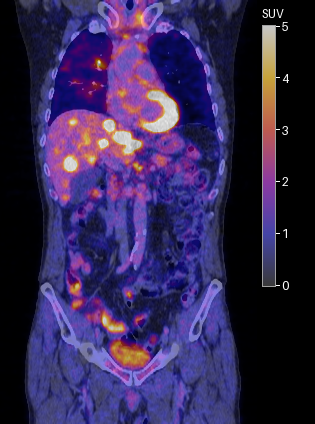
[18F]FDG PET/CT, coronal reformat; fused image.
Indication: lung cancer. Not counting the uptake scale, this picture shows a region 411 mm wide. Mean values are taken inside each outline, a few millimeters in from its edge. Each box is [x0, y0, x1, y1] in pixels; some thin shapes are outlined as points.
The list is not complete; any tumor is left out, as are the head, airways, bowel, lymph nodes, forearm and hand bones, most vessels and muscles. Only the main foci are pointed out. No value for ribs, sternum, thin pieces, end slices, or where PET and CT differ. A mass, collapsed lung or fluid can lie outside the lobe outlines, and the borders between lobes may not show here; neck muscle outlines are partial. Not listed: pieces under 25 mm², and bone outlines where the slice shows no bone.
The plane lies in the middle of the trunk.
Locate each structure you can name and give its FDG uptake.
The urinary bladder is at [109, 345, 149, 369], peak SUV 4.3 in this picture. Gallbladder, [70, 169, 101, 202], SUVmean about 1.1. The liver is at outline 68,111 89,111 90,113 105,116 106,119 100,122 100,127 109,135 112,143 120,146 121,156 134,154 134,158 130,162 125,158 125,164 122,162 119,164 104,153 98,155 95,160 96,156 91,155 91,151 83,153 81,157 85,158 91,165 94,164 88,170 80,170 73,174 69,180 70,198 63,205 60,205 58,193 53,185 48,163 46,162 45,148 46,137 53,120, SUVmean about 2.1. The left lower lobe is at [179, 114, 214, 128]. Right lower lobe, outline 59,99 84,103 103,112 95,112 87,108 71,108 58,113 48,123 51,103, SUVmean about 1.0. Right middle lobe, [52, 75, 106, 112], SUVmean about 1.2. Left upper lobe, [148, 30, 212, 121], SUVmean about 0.8. The right upper lobe is at [56, 30, 110, 76], SUVmean about 1.3. Pancreas [151, 154, 169, 168] and [113, 184, 114, 194]: SUVmean about 2.6. The stomach is at [145, 135, 183, 153], SUVmean about 1.8. The left thyroid lobe is at [131, 11, 135, 25]. Right thyroid lobe: [129, 13, 130, 25] and [124, 11, 126, 16]. Myocardium outline 154,96 167,96 175,103 177,119 174,125 167,130 150,130 142,127 142,120 149,126 161,126 170,119 170,107 166,102 156,100: over SUV 5, where the scale ends. The left atrium is at [139, 107, 145, 117]. Right atrium [107, 92, 135, 123]: SUVmean about 1.8. The left ventricle is at [140, 99, 169, 125], SUVmean about 3.3. Aorta, [115, 43, 145, 98] and [133, 182, 145, 256], SUVmean about 1.5. The left common iliac artery is at [133, 255, 141, 269]. Left external iliac artery: [163, 325, 167, 331]. The right iliac artery is at [115, 257, 132, 273]. Right external iliac artery at [95, 326, 99, 333]. The left external iliac vein is at [160, 332, 167, 344]. The right external iliac or femoral vein is at [96, 332, 103, 344]. Inferior vena cava at [114, 193, 127, 260] and [116, 122, 129, 132]. The portal and splenic vein is at [100, 154, 120, 170] and [150, 165, 155, 172], SUVmean about 1.6. Pulmonary artery, [135, 62, 153, 82], SUVmean about 1.6. Left gluteus medius at [219, 317, 222, 329]. Right gluteus medius at [38, 310, 44, 329]. The left gluteus minimus is at [205, 300, 218, 339], SUVmean about 1.2. The right gluteus minimus is at [45, 298, 56, 348], SUVmean about 1.1. Left iliopsoas [170, 293, 204, 339] and [181, 349, 202, 384]: SUVmean about 0.9. Right iliopsoas [59, 298, 92, 340] and [63, 366, 82, 385]: SUVmean about 1.0. Left ilium outline 212,280 220,281 221,288 213,296 208,306 206,316 201,323 199,335 196,339 190,340 190,326 202,307: SUVmean about 0.9. Left pubic bone, outline 173,345 177,345 175,355 170,357 163,367 150,372 141,384 134,384 132,371 141,370 147,366 159,351 162,355 169,355, SUVmean about 1.6. The right acetabulum and pubic bone are at outline 84,343 91,343 97,353 100,353 103,349 120,368 129,370 131,384 125,384 116,374 109,370 101,369 99,365 89,361 80,350 81,345, SUVmean about 1.5. Right ilium, outline 43,283 49,283 56,301 72,330 74,340 77,341 77,346 62,339 54,310 41,290, SUVmean about 0.9. Left clavicle, [141, 2, 162, 29], SUVmean about 1.3. The right clavicle is at [98, 2, 117, 27], SUVmean about 1.4. Right ribs at [89, 21, 104, 33] and [71, 32, 77, 40] and [59, 51, 64, 59] and [51, 68, 56, 78] and [48, 88, 53, 98] and [45, 109, 49, 121] and [40, 135, 45, 145] and [43, 163, 48, 175] and [49, 188, 56, 198]. Left ribs: [156, 23, 172, 33] and [181, 32, 188, 38] and [196, 47, 200, 59] and [205, 64, 209, 74] and [206, 84, 210, 93] and [212, 103, 216, 115] and [217, 128, 222, 140] and [219, 159, 224, 173] and [210, 188, 218, 196] and [211, 212, 213, 215].
On PET there is increased uptake at [125, 356, 130, 359] and [136, 353, 141, 355], in or next to the urinary bladder (brightest of these: peak SUV 4.3 in this picture).
Focal uptake in the right lung field, in or next to the right upper lobe, at [94, 58, 105, 68]: peak over SUV 5, where the scale ends. There is a focus of increased uptake in the lower neck or upper chest, near the midline, next to the left clavicle and the left thyroid lobe (peak SUV 4.4 in this picture), at [134, 11, 141, 25]. There is a focus of increased uptake in the chest, near the midline (peak SUV 4.0 in this picture), at [122, 34, 128, 38]. Focal uptake in the chest, near the midline, next to the aorta, at [140, 43, 145, 50]: peak SUV 3.4 in this picture.
There is increased uptake outside the named organs at [102, 317, 122, 329] (peak over SUV 5, where the scale ends). Uptake is also increased at [112, 131, 138, 153], [63, 156, 77, 170], [103, 120, 114, 132], [98, 139, 107, 147] and [69, 120, 75, 125] (highest among them: peak over SUV 5, where the scale ends).